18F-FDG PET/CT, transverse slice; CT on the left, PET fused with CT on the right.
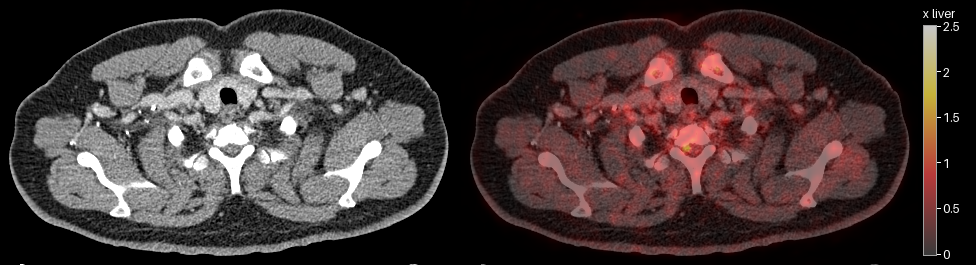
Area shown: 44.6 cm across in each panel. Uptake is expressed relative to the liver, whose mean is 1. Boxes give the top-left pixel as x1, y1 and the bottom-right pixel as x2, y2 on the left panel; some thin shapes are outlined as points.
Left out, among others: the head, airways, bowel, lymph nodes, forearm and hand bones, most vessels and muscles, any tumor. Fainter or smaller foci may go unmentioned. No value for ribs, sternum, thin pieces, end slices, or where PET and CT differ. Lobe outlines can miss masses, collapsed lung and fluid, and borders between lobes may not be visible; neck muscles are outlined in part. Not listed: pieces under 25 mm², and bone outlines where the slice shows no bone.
Lower neck and top of the chest.
Left lobe of the thyroid, x1=224 y1=77 x2=256 y2=107, about 0.4 x liver. Right lobe of the thyroid x1=199 y1=79 x2=223 y2=113: about 0.6 x liver. The left paraspinal muscles are at x1=241 y1=160 x2=268 y2=192, about 0.3 x liver. The right paraspinal muscles are at x1=197 y1=163 x2=226 y2=195, about 0.4 x liver. Left clavicle x1=240 y1=54 x2=273 y2=82: about 0.8 x liver. Right clavicle x1=182 y1=57 x2=211 y2=85: about 0.8 x liver. Left scapula outline 374,140 381,146 380,153 365,163 351,195 354,204 341,205 339,200 347,190 348,182 343,177 328,174 350,165 363,147: about 0.4 x liver. Right scapula outline 81,152 91,153 106,177 114,183 138,181 149,185 144,185 141,190 131,187 131,191 123,192 128,215 111,214 118,199 90,167 77,161: about 0.3 x liver. Vertebrae (parts of two levels) x1=214 y1=125 x2=248 y2=145 and outline 249,145 253,146 253,151 243,159 237,174 239,192 232,192 231,174 209,151 216,148 224,156 234,159 and x1=260 y1=151 x2=268 y2=162 and x1=194 y1=157 x2=206 y2=168: about 0.8 x liver. Right ribs: x1=169 y1=128 x2=183 y2=145 and x1=184 y1=154 x2=197 y2=166. Left ribs: x1=280 y1=119 x2=294 y2=133 and x1=267 y1=149 x2=284 y2=160.